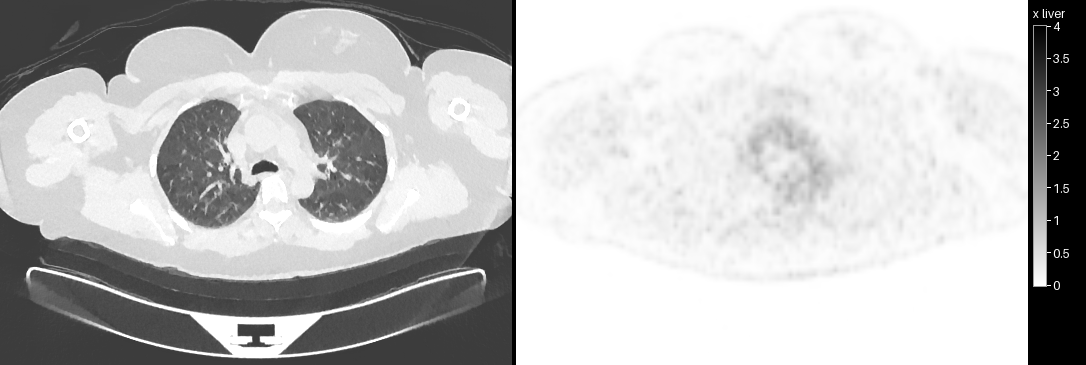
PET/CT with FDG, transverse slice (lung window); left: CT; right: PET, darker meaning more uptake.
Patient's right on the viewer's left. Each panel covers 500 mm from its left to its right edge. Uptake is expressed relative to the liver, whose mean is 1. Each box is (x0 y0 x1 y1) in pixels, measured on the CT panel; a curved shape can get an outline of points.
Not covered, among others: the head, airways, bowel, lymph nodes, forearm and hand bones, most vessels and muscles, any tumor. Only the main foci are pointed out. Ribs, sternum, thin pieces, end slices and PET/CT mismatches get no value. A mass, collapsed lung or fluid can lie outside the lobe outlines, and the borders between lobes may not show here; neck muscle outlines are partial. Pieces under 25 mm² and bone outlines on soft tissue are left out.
The slice passes through the chest.
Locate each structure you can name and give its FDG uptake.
| Structure | Location | Uptake |
|---|---|---|
| left lower lobe | (299 186 374 222) | mean uptake 0.3 times the liver's |
| right lower lobe | outline 256,185 260,185 260,190 251,207 234,222 220,228 196,225 | - |
| left upper lobe | (293 99 387 196) | mean uptake 0.2 times the liver's |
| right upper lobe | (156 98 251 224) | mean uptake 0.2 times the liver's |
| aorta | (244 114 275 149) and (290 173 314 198) | mean uptake 0.9 times the liver's |
| pulmonary artery | (278 128 313 171) | mean uptake 0.9 times the liver's |
| left deep back muscles | (281 218 311 241) | mean uptake 0.2 times the liver's |
| right deep back muscles | (243 220 273 242) | mean uptake 0.3 times the liver's |
| left humerus | (450 97 470 119) | mean uptake 0.3 times the liver's |
| right humerus | (66 119 88 141) | mean uptake 0.3 times the liver's |
| left scapula | (381 190 418 230) | - |
| right scapula | outline 136,200 142,203 149,215 162,228 163,233 172,240 172,244 166,242 158,228 148,218 132,212 132,205 | - |
| sternum | (241 87 291 104) | - |
| vertebra | (262 179 287 202) and (261 211 291 232) | mean uptake 0.8 times the liver's |
| right ribs | (178 101 196 113) and (151 155 156 176) and (169 211 191 231) | - |
| left ribs | (338 98 351 104) and (375 121 388 136) and (388 158 394 179) and outline 369,211 370,214 364,222 340,233 315,227 310,222 310,220 324,223 350,222 | - |